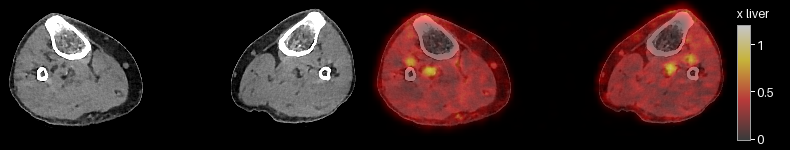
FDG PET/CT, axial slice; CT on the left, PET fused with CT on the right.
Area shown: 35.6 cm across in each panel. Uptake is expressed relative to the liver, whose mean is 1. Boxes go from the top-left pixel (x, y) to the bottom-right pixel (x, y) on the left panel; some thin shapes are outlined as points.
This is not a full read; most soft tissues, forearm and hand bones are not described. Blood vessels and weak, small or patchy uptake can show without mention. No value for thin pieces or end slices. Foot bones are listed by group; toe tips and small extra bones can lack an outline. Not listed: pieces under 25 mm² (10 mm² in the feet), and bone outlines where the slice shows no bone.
The slice passes through the lower legs.
The left fibula is at (319, 65) to (330, 79). The right fibula is at (38, 67) to (47, 81). Left tibia, (279, 10) to (324, 56), mean uptake 0.1 times the liver's. Right tibia (45, 14) to (90, 59): mean uptake 0.1 times the liver's.